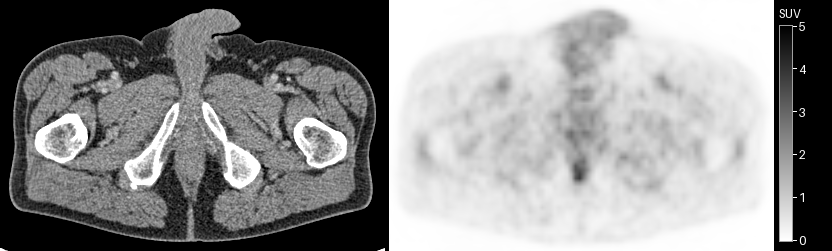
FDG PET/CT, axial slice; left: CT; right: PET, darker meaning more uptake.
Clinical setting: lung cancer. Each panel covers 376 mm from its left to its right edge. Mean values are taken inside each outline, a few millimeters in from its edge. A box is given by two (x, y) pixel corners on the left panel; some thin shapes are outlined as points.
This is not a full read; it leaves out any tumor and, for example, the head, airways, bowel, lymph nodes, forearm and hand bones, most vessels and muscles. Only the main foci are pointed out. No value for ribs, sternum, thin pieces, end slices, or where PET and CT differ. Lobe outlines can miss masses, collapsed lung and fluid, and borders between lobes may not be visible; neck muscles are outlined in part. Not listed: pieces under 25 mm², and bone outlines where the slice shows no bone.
Pelvis.
| Structure | Location | Uptake |
|---|---|---|
| left gluteus maximus | (216, 168)-(350, 227) | SUVmean 0.5 |
| right gluteus maximus | (31, 162)-(164, 224) | SUVmean 0.6 |
| left iliopsoas | (290, 97)-(312, 118) | SUVmean 1.0 |
| right iliopsoas | (74, 101)-(92, 118) | - |
| left inferior pubic (ischiopubic) ramus and ischium | outline (203, 102) (212, 108) (227, 140) (247, 151) (258, 162) (258, 172) (246, 186) (233, 186) (223, 176) (227, 167) (225, 156) (203, 118) (200, 107) | SUVmean 1.3 |
| right inferior pubic (ischiopubic) ramus and ischium | outline (174, 104) (178, 104) (178, 113) (159, 154) (161, 167) (158, 176) (152, 184) (139, 184) (134, 189) (125, 164) (153, 143) | SUVmean 1.1 |
| left femur | (293, 117)-(347, 168) | SUVmean 0.7 |
| right femur | (34, 113)-(87, 163) | SUVmean 0.7 |